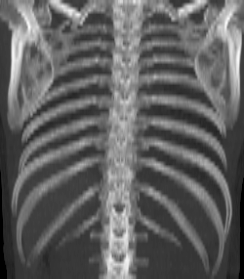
Thick-slab coronal CT projection of the posterior ribs.
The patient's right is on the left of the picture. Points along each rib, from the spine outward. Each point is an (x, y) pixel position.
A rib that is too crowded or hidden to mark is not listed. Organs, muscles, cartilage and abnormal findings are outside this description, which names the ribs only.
Right 2nd rib: (56, 30)
Right 3rd rib: (98, 28) (56, 43)
Left 3rd rib: (156, 28)
Right 4th rib: (97, 42) (77, 48)
Left 4th rib: (156, 41) (177, 45)
Right 5th rib: (97, 60) (76, 65)
Left 5th rib: (155, 58) (175, 62)
Right 6th rib: (96, 78) (75, 85) (54, 94)
Left 6th rib: (154, 76) (175, 78) (196, 83)
Right 7th rib: (95, 99) (73, 105) (52, 114)
Left 7th rib: (153, 99) (174, 101) (194, 105)
Right 8th rib: (93, 121) (71, 127) (50, 136)
Left 8th rib: (151, 121) (172, 125) (192, 130)
Right 9th rib: (91, 141) (69, 149) (48, 157)
Left 9th rib: (149, 141) (170, 148) (190, 157)
Right 10th rib: (90, 162) (69, 172) (48, 185)
Left 10th rib: (148, 162) (169, 172) (189, 184)
Right 11th rib: (89, 193) (68, 211) (47, 235)
Left 11th rib: (148, 190) (168, 204) (189, 231)
Right 12th rib: (89, 222) (68, 237)
Left 12th rib: (147, 223) (168, 235)